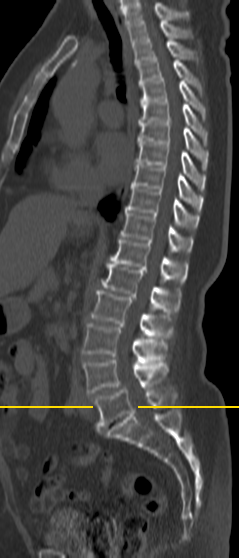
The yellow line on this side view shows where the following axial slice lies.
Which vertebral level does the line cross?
The line runs through the body of L5.
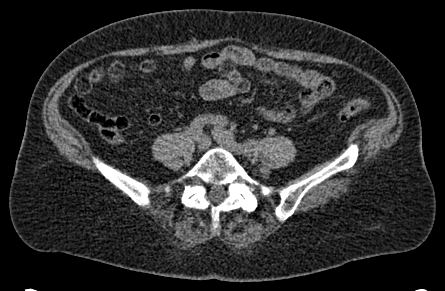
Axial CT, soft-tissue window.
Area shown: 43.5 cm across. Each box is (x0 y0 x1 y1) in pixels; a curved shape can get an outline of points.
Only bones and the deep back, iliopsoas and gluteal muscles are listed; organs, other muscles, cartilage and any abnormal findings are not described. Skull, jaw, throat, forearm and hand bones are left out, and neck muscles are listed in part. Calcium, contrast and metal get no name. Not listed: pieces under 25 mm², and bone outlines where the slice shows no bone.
| Structure | Location |
|---|---|
| L5 vertebra | (187 149 255 183) and outline 233,194 239,195 247,207 221,209 218,212 218,219 215,221 212,217 212,208 220,206 and (186 193 207 208) |
| left ilium | outline 351,144 358,146 355,163 309,188 293,212 282,222 279,220 275,209 282,200 280,192 335,161 |
| right ilium | outline 92,156 144,184 148,189 148,205 138,205 127,192 109,180 95,166 |
| sacrum | (262 186 271 194) |
| left deep back muscles | (225 215 273 246) |
| right deep back muscles | (154 201 208 243) |
| left gluteus medius | (300 172 355 211) |
| left psoas | (252 136 293 168) |
| right psoas | (154 133 193 166) |